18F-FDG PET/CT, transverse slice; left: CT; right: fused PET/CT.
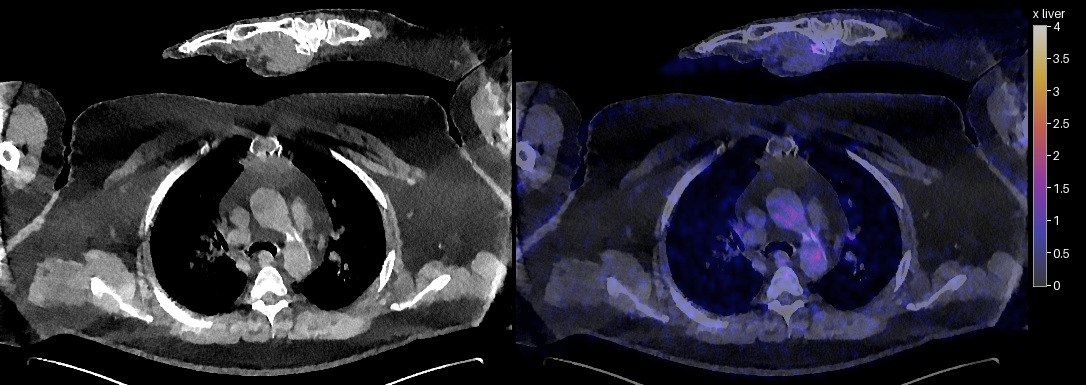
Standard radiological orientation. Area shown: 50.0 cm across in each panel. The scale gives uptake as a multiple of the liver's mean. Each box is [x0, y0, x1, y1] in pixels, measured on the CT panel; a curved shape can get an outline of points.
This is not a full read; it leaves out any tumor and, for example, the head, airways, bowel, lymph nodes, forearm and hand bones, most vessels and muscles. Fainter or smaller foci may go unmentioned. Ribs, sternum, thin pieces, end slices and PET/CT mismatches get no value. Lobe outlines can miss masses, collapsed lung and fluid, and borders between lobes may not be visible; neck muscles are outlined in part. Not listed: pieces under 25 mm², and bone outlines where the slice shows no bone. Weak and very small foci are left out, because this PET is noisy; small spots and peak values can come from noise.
Chest.
The left lower lobe is at [299, 278, 363, 309], mean uptake 0.1 times the liver's. Right lower lobe, [167, 269, 246, 316], mean uptake 0.3 times the liver's. The left upper lobe is at [295, 151, 386, 290], mean uptake 0.2 times the liver's. Right upper lobe, [150, 154, 243, 291], mean uptake 0.3 times the liver's. Aorta, [250, 186, 286, 228] and [284, 244, 311, 280], mean uptake 0.8 times the liver's. Pulmonary artery at [294, 206, 305, 226]. The left deep back muscles are at [275, 310, 311, 334], mean uptake 0.3 times the liver's. The right deep back muscles are at [229, 312, 267, 335], mean uptake 0.3 times the liver's. Right humerus [0, 138, 19, 170]: mean uptake 0.4 times the liver's. Left scapula at outline 441,275 450,277 449,282 441,290 428,291 413,305 401,309 393,308 394,304 404,303 417,297. Right scapula outline 95,277 112,289 124,304 141,314 149,315 151,320 140,319 127,313 109,294 93,293 90,290 90,280: mean uptake 0.5 times the liver's. Vertebra, [250, 267, 286, 297] and [253, 301, 286, 325], mean uptake 0.6 times the liver's. The right ribs are at outline 180,166 190,168 166,190 144,235 147,210 152,198 167,176 and outline 157,292 165,296 181,312 194,319 213,323 210,326 195,326 181,322 161,305. The left ribs are at outline 334,153 351,162 373,181 384,196 387,209 378,203 365,182 and [375, 253, 393, 297].